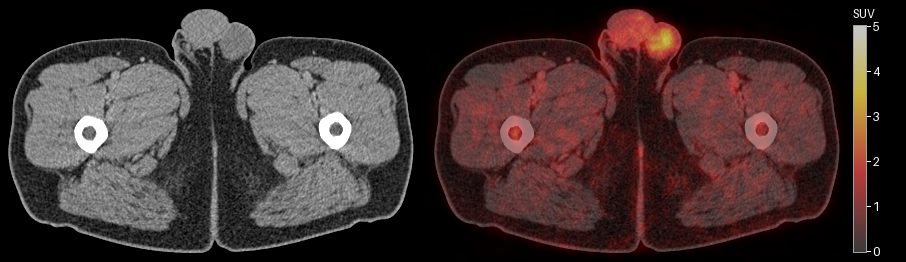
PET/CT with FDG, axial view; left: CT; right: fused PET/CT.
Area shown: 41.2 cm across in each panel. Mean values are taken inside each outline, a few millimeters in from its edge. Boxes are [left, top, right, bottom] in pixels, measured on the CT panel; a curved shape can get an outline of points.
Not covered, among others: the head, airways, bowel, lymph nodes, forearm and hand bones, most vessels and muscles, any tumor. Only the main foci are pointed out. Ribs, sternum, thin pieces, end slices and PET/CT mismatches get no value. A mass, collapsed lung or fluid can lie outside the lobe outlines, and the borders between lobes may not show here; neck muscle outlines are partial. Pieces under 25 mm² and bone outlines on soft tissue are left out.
Level of the upper thighs, below the pelvic bones.
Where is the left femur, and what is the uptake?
At [319, 112, 350, 149]; SUVmean about 1.0.
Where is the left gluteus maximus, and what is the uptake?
At [259, 159, 364, 222]; SUVmean about 0.6.
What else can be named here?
Right gluteus maximus: [64, 165, 170, 227]; SUVmean about 0.5
Right femur: [74, 116, 107, 152]; SUVmean about 1.1